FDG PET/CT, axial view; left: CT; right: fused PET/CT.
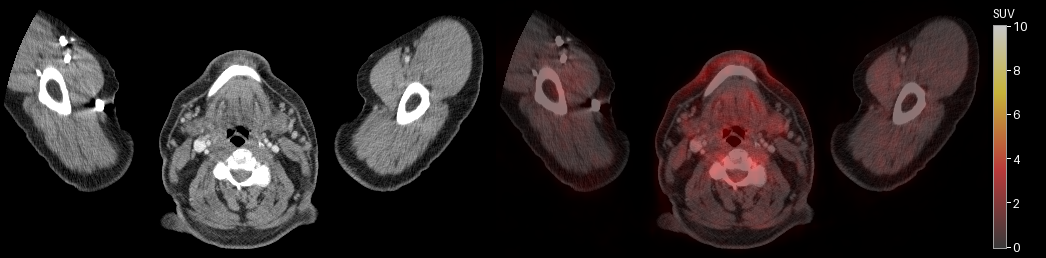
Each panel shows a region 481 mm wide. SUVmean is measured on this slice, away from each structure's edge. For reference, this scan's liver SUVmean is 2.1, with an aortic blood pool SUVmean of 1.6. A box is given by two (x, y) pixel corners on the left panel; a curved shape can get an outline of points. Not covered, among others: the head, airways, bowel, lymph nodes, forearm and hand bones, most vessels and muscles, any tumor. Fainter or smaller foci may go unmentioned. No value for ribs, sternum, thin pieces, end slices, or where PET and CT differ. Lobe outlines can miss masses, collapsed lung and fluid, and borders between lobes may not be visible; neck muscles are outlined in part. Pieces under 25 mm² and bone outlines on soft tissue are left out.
Level of the middle cervical spine.
[{"structure": "left humerus", "location": "(396, 82)-(428, 125)", "uptake": "mean SUV 0.7"}, {"structure": "right humerus", "location": "(38, 67)-(71, 116)", "uptake": "mean SUV 0.9"}, {"structure": "cervical vertebrae (parts of two levels)", "location": "(234, 149)-(250, 159) and outline (229, 157) (239, 166) (228, 168) (235, 182) (247, 182) (252, 172) (263, 166) (270, 176) (267, 184) (254, 181) (238, 188) (225, 176) (217, 178) (215, 168) (220, 163) (228, 168) and (244, 159)-(254, 168)"}]
There is a focus of increased uptake at the level of the middle of the neck, left of the midline, next to the spine (SUV up to 3.4 here), at (254, 157)-(264, 168). Uptake next to a vertebra can come from degenerative change or muscle, though infection, inflammation or a tumor can look alike.